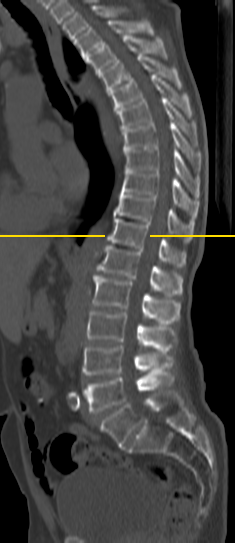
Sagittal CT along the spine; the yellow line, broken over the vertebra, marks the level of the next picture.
The line runs through the body of T12.
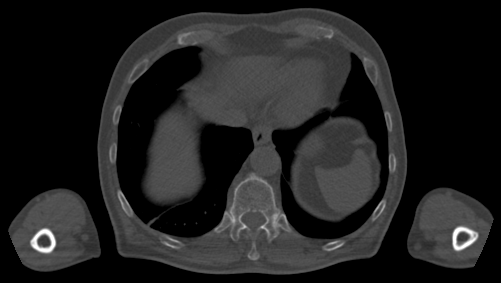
Transverse CT slice, bone window.
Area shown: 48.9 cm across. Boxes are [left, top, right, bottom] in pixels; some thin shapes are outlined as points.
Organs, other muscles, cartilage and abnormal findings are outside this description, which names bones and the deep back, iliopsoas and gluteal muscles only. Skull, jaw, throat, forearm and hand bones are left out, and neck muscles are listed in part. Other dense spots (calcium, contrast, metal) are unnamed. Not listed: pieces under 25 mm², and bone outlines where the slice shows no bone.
Part of T11: [248, 244, 258, 260]. T12: [230, 173, 278, 240]. Left rib 7 at [367, 65, 377, 83]. Left rib 8: [385, 111, 390, 130]. The left rib 9 is at [388, 153, 395, 170]. Left rib 10: [373, 199, 386, 220]. Left rib 11 at [324, 241, 344, 250]. The left rib 12 is at [277, 213, 291, 231]. Right rib 7: [128, 66, 146, 81]. Right rib 8 at [113, 105, 121, 123]. Right rib 9: [110, 144, 116, 161]. Right rib 10: [117, 190, 132, 215]. The right rib 11 is at [159, 235, 183, 247]. The right rib 12 is at [214, 212, 230, 232]. Left humerus: [452, 225, 478, 252]. Right humerus: [30, 227, 55, 254]. Left paraspinal muscles: [262, 238, 312, 261]. Right paraspinal muscles at [191, 236, 244, 261].